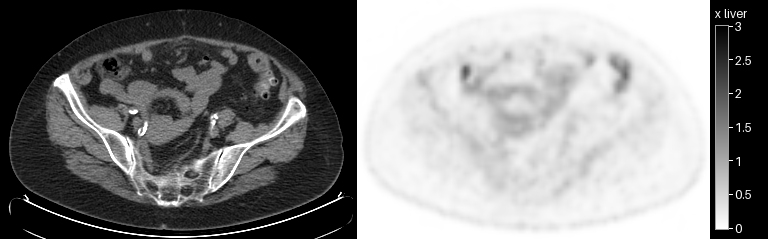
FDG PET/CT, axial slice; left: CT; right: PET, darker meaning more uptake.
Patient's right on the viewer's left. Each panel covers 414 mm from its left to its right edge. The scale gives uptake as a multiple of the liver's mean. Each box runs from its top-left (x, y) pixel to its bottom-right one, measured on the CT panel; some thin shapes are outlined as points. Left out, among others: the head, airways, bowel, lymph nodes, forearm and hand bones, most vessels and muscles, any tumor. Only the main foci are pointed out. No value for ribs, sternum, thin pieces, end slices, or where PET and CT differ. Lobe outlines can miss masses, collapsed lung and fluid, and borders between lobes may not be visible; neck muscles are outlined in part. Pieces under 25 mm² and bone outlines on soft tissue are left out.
The slice passes through the pelvis.
| Structure | Location | Uptake |
|---|---|---|
| left iliac artery | (212, 114) to (217, 120) | - |
| right iliac artery | (129, 108) to (136, 113) | - |
| left iliac vein | (209, 127) to (219, 136) | - |
| right iliac vein | (133, 117) to (140, 127) | - |
| left gluteus maximus | outline (261, 168) (273, 171) (274, 176) (270, 182) (226, 199) (209, 201) (240, 177) | mean uptake 0.2 times the liver's |
| right gluteus maximus | (63, 151) to (136, 199) | mean uptake 0.2 times the liver's |
| left gluteus medius | (237, 122) to (304, 172) | mean uptake 0.3 times the liver's |
| right gluteus medius | outline (50, 101) (60, 107) (73, 125) (100, 144) (107, 157) (96, 156) (82, 147) (66, 146) (54, 141) (47, 127) (46, 106) | mean uptake 0.3 times the liver's |
| right gluteus minimus | outline (57, 93) (64, 97) (74, 113) (92, 130) (95, 136) (77, 125) (67, 115) (57, 97) | - |
| left iliacus | outline (281, 109) (281, 118) (270, 131) (241, 142) (231, 141) (230, 135) (240, 122) (252, 125) (267, 123) | mean uptake 0.2 times the liver's |
| left psoas | (218, 110) to (236, 127) | mean uptake 0.4 times the liver's |
| right iliopsoas | (79, 95) to (126, 129) | mean uptake 0.3 times the liver's |
| left ilium | outline (292, 97) (303, 105) (303, 117) (276, 135) (249, 147) (242, 154) (230, 177) (221, 186) (211, 190) (222, 151) (227, 147) (250, 142) (271, 131) (282, 119) | mean uptake 0.5 times the liver's |
| right ilium | outline (64, 74) (68, 76) (85, 112) (125, 139) (130, 150) (129, 173) (112, 159) (100, 135) (75, 114) (66, 95) (54, 85) (56, 79) | mean uptake 0.6 times the liver's |
| sacrum | outline (128, 141) (136, 149) (142, 169) (153, 177) (166, 176) (187, 168) (183, 176) (189, 180) (195, 179) (199, 173) (191, 166) (197, 160) (220, 151) (207, 192) (200, 201) (188, 198) (178, 205) (158, 204) (149, 195) (138, 194) (131, 178) (133, 157) | mean uptake 0.4 times the liver's |